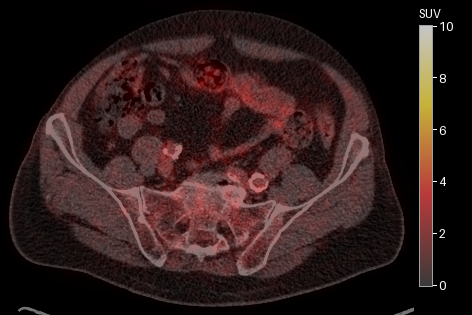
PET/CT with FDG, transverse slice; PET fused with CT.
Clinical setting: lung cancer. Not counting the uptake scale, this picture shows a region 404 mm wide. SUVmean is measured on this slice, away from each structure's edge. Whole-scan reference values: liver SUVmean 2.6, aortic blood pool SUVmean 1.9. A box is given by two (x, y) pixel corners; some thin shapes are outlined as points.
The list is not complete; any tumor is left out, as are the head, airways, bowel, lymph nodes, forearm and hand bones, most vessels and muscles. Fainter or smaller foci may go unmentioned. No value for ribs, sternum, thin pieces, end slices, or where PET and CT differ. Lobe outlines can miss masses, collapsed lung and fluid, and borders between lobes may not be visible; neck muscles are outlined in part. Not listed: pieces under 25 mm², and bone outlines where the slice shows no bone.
Pelvic level.
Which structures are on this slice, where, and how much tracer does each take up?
| Structure | Location | Uptake |
|---|---|---|
| left iliac artery | (249, 174)-(268, 190) | SUVmean 1.9, below the liver |
| right iliac artery | (163, 143)-(181, 157) | - |
| left iliac vein | (228, 166)-(251, 188) | - |
| right iliac vein | (159, 158)-(173, 174) | - |
| left deep back muscles | (206, 257)-(233, 274) | SUVmean 1.1 |
| right deep back muscles | (168, 252)-(193, 270) | SUVmean 0.9 |
| left gluteus maximus | (266, 249)-(313, 274) | SUVmean 0.8 |
| right gluteus maximus | outline (71, 226) (84, 227) (119, 241) (136, 252) (141, 260) (132, 265) (95, 250) (75, 239) (69, 233) | SUVmean 0.6 |
| left gluteus medius | outline (365, 161) (372, 166) (372, 197) (367, 211) (350, 225) (339, 226) (288, 253) (276, 253) (280, 238) (303, 215) (352, 180) | SUVmean 0.8 |
| right gluteus medius | (40, 143)-(127, 236) | SUVmean 0.8 |
| right gluteus minimus | (65, 161)-(73, 170) | - |
| left iliopsoas | (260, 141)-(344, 200) | SUVmean 0.8 |
| right iliopsoas | (74, 132)-(161, 185) | SUVmean 0.9 |
| left ilium | outline (353, 132) (367, 140) (367, 156) (341, 183) (314, 200) (285, 227) (261, 268) (250, 274) (240, 274) (237, 260) (263, 230) (277, 203) (285, 206) (304, 203) (336, 179) | SUVmean 1.1 |
| right ilium | outline (59, 112) (67, 121) (74, 150) (89, 171) (119, 189) (141, 187) (142, 214) (159, 244) (159, 253) (165, 255) (161, 265) (152, 263) (142, 253) (120, 204) (98, 182) (72, 165) (59, 144) (46, 133) (46, 121) | SUVmean 1.0 |
| sacrum | (140, 180)-(275, 260) | SUVmean 1.6 |